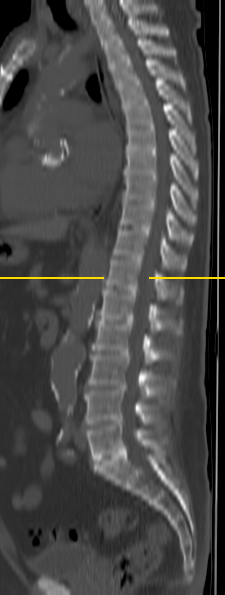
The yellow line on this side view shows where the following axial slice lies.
The line crosses the T12 vertebral body.
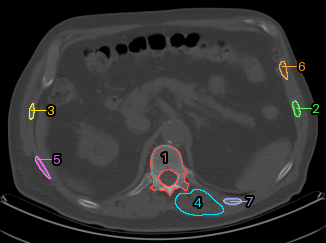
Axial CT, bone window.
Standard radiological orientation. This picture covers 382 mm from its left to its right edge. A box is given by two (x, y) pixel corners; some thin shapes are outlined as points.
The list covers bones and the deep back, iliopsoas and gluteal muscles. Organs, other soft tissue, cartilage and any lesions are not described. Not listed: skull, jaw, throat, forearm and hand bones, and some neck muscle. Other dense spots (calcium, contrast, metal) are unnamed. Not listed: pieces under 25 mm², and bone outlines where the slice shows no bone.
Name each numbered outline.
1: T12 vertebra
2: left 9th rib
3: right 9th rib
4: left deep back muscles
5: right 10th rib
6: left 8th rib
7: left 11th rib
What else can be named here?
Left 10th rib: (277, 161)-(291, 180)
Left 12th rib: (186, 171)-(194, 181)
Right 8th rib: (42, 76)-(48, 87)
Right 11th rib: (77, 199)-(102, 208)
Right 12th rib: (128, 175)-(151, 195)
Right deep back muscles: (109, 193)-(165, 215)